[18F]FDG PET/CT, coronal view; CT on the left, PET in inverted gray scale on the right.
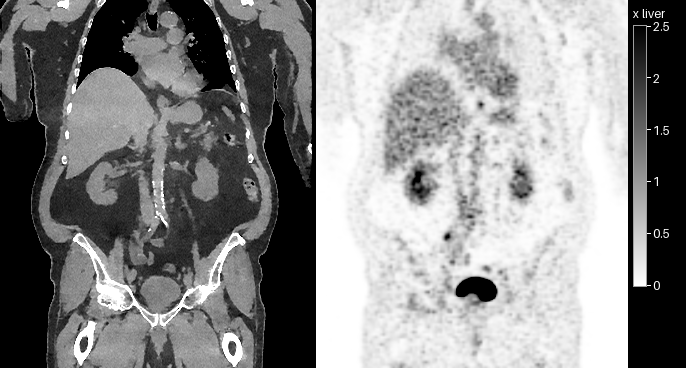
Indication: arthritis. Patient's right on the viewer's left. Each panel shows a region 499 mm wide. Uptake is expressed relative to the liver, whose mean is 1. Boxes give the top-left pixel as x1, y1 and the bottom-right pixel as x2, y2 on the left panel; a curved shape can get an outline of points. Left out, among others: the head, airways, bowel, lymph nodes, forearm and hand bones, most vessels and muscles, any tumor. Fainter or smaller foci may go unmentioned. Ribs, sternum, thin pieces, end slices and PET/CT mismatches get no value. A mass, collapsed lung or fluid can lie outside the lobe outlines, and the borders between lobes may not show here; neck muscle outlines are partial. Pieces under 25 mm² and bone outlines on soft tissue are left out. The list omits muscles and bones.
The plane lies in the middle of the trunk.
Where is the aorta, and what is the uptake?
At x1=152 y1=125 x2=167 y2=211 and x1=160 y1=13 x2=177 y2=25; mean uptake 0.9 times the liver's.
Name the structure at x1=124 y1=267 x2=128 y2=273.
Right external iliac artery.
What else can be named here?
Right middle lobe: x1=82 y1=43 x2=132 y2=60; mean uptake 0.2 times the liver's
Left external iliac or femoral vein: x1=183 y1=274 x2=191 y2=286
Left upper lobe: x1=168 y1=0 x2=235 y2=88; mean uptake 0.3 times the liver's
Liver: x1=65 y1=66 x2=146 y2=177 and x1=151 y1=111 x2=153 y2=120; here 1.0 times the whole liver's mean
Portal and splenic vein: x1=191 y1=125 x2=206 y2=135
Right upper lobe: x1=86 y1=0 x2=146 y2=44; mean uptake 0.2 times the liver's
Left common iliac artery: x1=161 y1=212 x2=168 y2=224
Left ventricle: x1=175 y1=73 x2=187 y2=85
Right kidney: x1=86 y1=161 x2=115 y2=203; mean uptake 1.6 times the liver's
Spleen: x1=222 y1=106 x2=234 y2=118
Pancreas: x1=199 y1=130 x2=216 y2=149; mean uptake 0.4 times the liver's
Left kidney: x1=192 y1=156 x2=218 y2=199; mean uptake 1.4 times the liver's
Stomach: x1=169 y1=100 x2=202 y2=123; mean uptake 0.9 times the liver's
Inferior vena cava: x1=132 y1=103 x2=151 y2=149 and x1=140 y1=174 x2=153 y2=216 and x1=144 y1=80 x2=153 y2=85; mean uptake 0.9 times the liver's
Left adrenal gland: x1=175 y1=130 x2=186 y2=148
Right common iliac vein: x1=143 y1=218 x2=150 y2=224
Left external iliac artery: x1=188 y1=268 x2=192 y2=276
Urinary bladder: x1=140 y1=277 x2=179 y2=302; peak above 2.5 times the liver's mean, the top of the scale
Left atrium: x1=143 y1=53 x2=181 y2=85; mean uptake 1.0 times the liver's
Right iliac vein: x1=127 y1=269 x2=135 y2=281
Right iliac artery: outline 157,213 160,214 160,217 156,228 154,229 154,232 151,236 144,239 143,237 151,226 155,214
Left lower lobe: x1=202 y1=76 x2=228 y2=89
Right lower lobe: x1=77 y1=54 x2=137 y2=83; mean uptake 0.2 times the liver's
Pulmonary artery: x1=127 y1=36 x2=163 y2=52 and x1=167 y1=29 x2=181 y2=44; mean uptake 1.0 times the liver's
Right adrenal gland: x1=128 y1=143 x2=134 y2=148
Myocardium: x1=172 y1=68 x2=201 y2=94; mean uptake 1.3 times the liver's
On PET there is increased uptake at x1=200 y1=170 x2=207 y2=174 and x1=202 y1=193 x2=210 y2=197, in or next to the left kidney (brightest of these: peak uptake 2.4 times the liver's mean). On PET there is increased uptake at x1=95 y1=170 x2=106 y2=186, x1=96 y1=185 x2=107 y2=193 and x1=103 y1=195 x2=106 y2=197, in or next to the right kidney (brightest of these: peak above 2.5 times the liver's mean, the top of the scale).